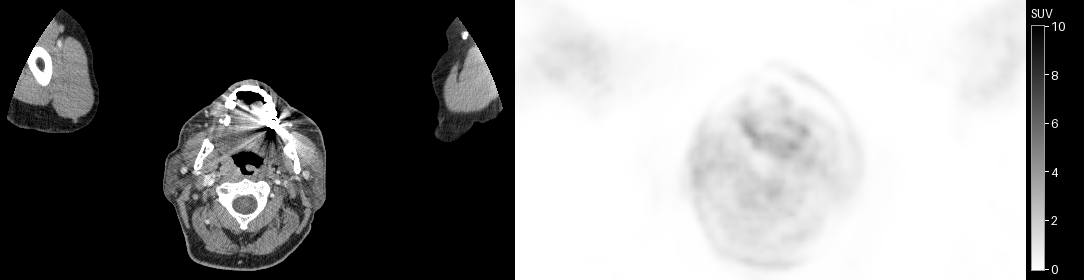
[18F]FDG PET/CT, axial slice; left: CT; right: PET, darker meaning more uptake.
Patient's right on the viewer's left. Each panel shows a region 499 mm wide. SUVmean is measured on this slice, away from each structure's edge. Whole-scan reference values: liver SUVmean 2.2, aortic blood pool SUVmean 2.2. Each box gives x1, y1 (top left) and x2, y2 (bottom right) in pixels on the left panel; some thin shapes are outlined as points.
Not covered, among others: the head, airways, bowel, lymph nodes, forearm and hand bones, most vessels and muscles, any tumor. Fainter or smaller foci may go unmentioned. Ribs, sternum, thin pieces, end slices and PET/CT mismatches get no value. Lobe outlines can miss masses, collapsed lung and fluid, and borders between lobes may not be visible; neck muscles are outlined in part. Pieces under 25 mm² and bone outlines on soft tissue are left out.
Level of the upper cervical spine.
Right humerus, x1=28 y1=46 x2=51 y2=85, SUVmean about 1.1. Cervical vertebra x1=218 y1=179 x2=268 y2=229: SUVmean about 2.1.
There is a focus of increased uptake at the level of the upper neck, over 4 cm in front of the spine, near the midline (peak SUV 3.7 in this picture), at x1=230 y1=123 x2=245 y2=142. There is a focus of increased uptake at the level of the upper neck, left of the midline, in front of the spine (peak SUV 3.6 in this picture), at x1=273 y1=142 x2=282 y2=149.